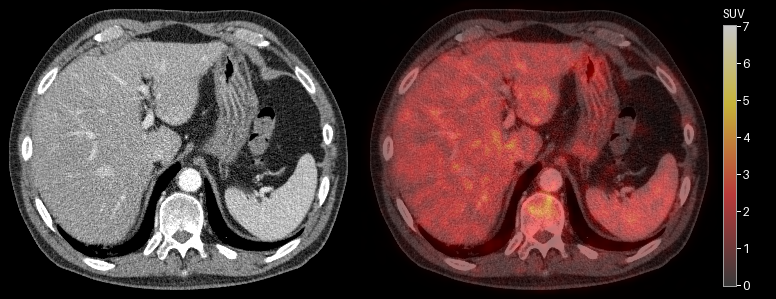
18F-FDG PET/CT, transverse slice; CT on the left, PET fused with CT on the right.
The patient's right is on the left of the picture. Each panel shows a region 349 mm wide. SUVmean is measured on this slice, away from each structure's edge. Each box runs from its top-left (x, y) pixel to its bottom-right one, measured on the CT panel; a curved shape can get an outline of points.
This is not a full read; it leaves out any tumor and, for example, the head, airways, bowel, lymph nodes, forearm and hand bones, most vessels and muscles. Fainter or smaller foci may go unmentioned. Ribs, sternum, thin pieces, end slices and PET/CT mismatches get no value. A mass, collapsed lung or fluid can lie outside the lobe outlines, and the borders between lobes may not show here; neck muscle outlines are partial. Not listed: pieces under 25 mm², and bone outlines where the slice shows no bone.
Lower chest and upper abdomen.
Liver, (32, 42) to (227, 244), SUVmean 2.1. Left lower lobe: outline (206, 186) (222, 222) (236, 236) (251, 242) (285, 242) (267, 250) (245, 250) (225, 244) (209, 222). The right lower lobe is at outline (174, 165) (179, 168) (159, 192) (147, 239) (135, 250) (104, 258) (86, 255) (62, 235) (60, 229) (85, 246) (115, 248) (124, 245) (139, 233) (160, 177). The spleen is at (225, 154) to (316, 241), SUVmean 2.1. Stomach, (203, 52) to (258, 164), SUVmean 1.7. The aorta is at (179, 168) to (201, 191), SUVmean 1.9. Inferior vena cava at (151, 148) to (164, 161). Portal and splenic vein at (140, 109) to (153, 130) and (139, 85) to (148, 98). Left deep back muscles, (188, 252) to (248, 273), SUVmean 0.7. Right deep back muscles, (123, 254) to (179, 273), SUVmean 0.8. Vertebra (157, 194) to (205, 259): SUVmean 2.7. Right ribs: (39, 68) to (58, 91) and (22, 137) to (31, 158) and (35, 199) to (53, 230) and (143, 234) to (160, 255) and (83, 259) to (113, 268). The left ribs are at (294, 66) to (313, 91) and (323, 123) to (332, 142) and (319, 177) to (328, 204) and (266, 239) to (299, 261) and (219, 246) to (236, 258).